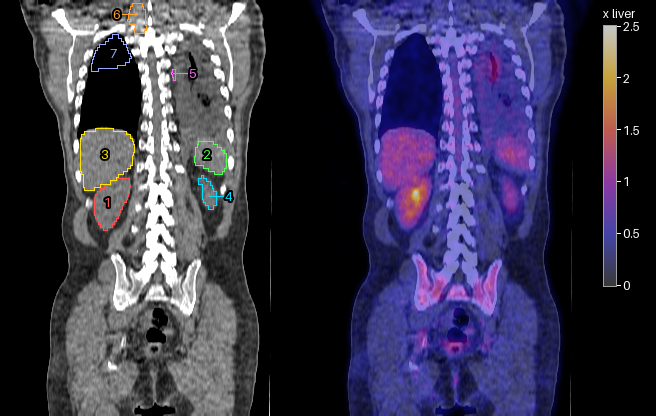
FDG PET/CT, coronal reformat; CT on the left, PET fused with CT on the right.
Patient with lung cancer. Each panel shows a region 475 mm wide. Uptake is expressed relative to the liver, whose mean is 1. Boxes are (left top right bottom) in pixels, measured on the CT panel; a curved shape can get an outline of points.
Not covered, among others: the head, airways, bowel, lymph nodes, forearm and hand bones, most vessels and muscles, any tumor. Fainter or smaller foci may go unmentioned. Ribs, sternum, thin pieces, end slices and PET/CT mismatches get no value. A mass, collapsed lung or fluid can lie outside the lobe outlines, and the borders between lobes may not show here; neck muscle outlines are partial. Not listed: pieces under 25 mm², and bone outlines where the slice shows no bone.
The plane lies in the back part of the trunk.
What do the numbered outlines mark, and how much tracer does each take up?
1: right kidney, mean uptake 1.4 times the liver's
2: spleen, mean uptake 1.0 times the liver's
3: liver, here 1.0 times the whole liver's mean
4: left kidney
5: aorta
6: right deep back muscles, mean uptake 0.4 times the liver's
7: right upper lobe, mean uptake 0.4 times the liver's
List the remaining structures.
Right lower lobe: (79 59 139 133); mean uptake 0.4 times the liver's
Left deep back muscles: (173 188 197 259) and (153 0 171 33); mean uptake 0.4 times the liver's
Left gluteus maximus: (171 285 235 415); mean uptake 0.4 times the liver's
Right gluteus maximus: (67 285 135 415); mean uptake 0.4 times the liver's
Left gluteus medius: (198 269 208 293)
Right gluteus medius: (98 260 115 296); mean uptake 0.4 times the liver's
Left ilium: (182 260 199 315); mean uptake 1.0 times the liver's
Right ilium: (111 253 128 309); mean uptake 1.0 times the liver's
Right ischium: (108 363 115 368)
Right hip bone: (121 341 122 346)
Sacrum: (129 269 149 306) and (166 272 183 309) and (146 285 167 299); mean uptake 0.9 times the liver's
Left scapula: outline 234,3 241,3 243,8 235,21 228,24 224,31 232,66 232,87 230,90 228,83 230,59 222,37 222,31 219,28 224,28 228,24
Right scapula: outline 56,9 62,9 64,18 74,31 93,31 96,28 95,33 98,34 98,37 95,37 94,33 89,33 88,37 81,37 81,34 78,33 77,37 74,38 70,56 71,83 69,87 73,91 71,102 68,99 67,78 69,74 69,50 71,49 73,38 72,34 54,18 53,13 56,12
Vertebrae (parts of 17 levels): (148 3 150 12) and (148 16 150 24) and (145 28 154 37) and (133 34 168 46) and (141 47 146 55) and (154 47 162 55) and (157 63 160 74) and (145 66 147 77) and (146 78 150 93) and (158 78 163 90) and (148 94 152 105) and (160 94 164 102) and (149 106 152 115) and (162 106 165 115) and (148 122 152 133) and (162 122 168 140) and (146 138 153 152) and (161 138 171 155) and (160 153 171 180) and (145 156 154 171) and (140 175 171 205) and (167 191 172 205) and (145 194 169 224) and (136 203 141 209) and (146 213 169 246) and (170 216 173 224) and (132 225 137 230) and outline 148,231 151,247 154,247 155,244 163,244 167,252 172,253 169,265 166,265 166,260 161,252 156,253 150,265 148,262 147,250 151,249 150,246 146,246 and (171 238 174 246) and (142 253 156 271) and (161 253 175 274)
Right ribs: (113 25 124 30) and (94 31 109 43) and (126 38 132 43) and (84 50 91 58) and (132 50 139 55) and (138 59 143 71) and (79 66 85 77) and (141 75 145 83) and (77 81 83 93) and (143 91 147 102) and (75 97 81 108) and (143 103 147 115) and (74 116 79 127) and (141 122 147 130) and (74 141 77 152) and (139 141 145 149) and (137 163 142 171) and (76 169 79 180) and (86 200 90 205)
Left ribs: (180 25 201 33) and (170 31 182 40) and (204 41 213 49) and (165 47 175 52) and (211 56 219 65) and (161 59 169 68) and (215 69 224 80) and (162 72 168 80) and (221 88 227 99) and (165 88 170 99) and (166 103 172 112) and (225 106 230 118) and (168 122 175 130) and (228 128 232 143) and (173 144 178 149) and (228 156 233 168) and (176 166 183 171) and (221 185 225 193)
On PET there is increased uptake at (111 191 117 199), in or next to the right kidney (peak above 2.5 times the liver's mean, the top of the scale).